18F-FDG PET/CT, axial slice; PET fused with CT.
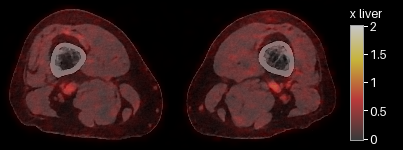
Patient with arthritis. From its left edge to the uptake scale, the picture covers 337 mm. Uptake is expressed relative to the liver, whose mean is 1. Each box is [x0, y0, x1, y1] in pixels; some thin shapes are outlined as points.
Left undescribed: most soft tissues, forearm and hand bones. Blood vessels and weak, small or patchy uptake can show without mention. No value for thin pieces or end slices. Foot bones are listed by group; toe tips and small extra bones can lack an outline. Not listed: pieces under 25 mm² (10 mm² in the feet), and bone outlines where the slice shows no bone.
The slice passes through the thighs.
Outlined structures:
Left femur: [258, 40, 294, 76]; mean uptake 0.1 times the liver's
Right femur: [49, 41, 85, 76]; mean uptake 0.1 times the liver's